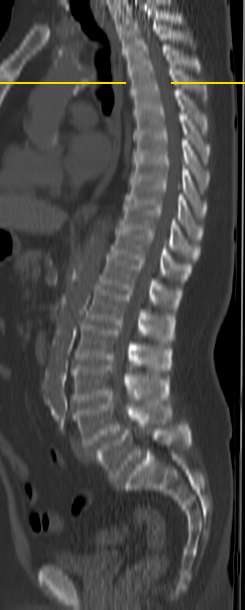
Sagittal CT along the spine; the yellow line, broken over the vertebra, marks the level of the next picture.
The line crosses the T4 vertebral body.
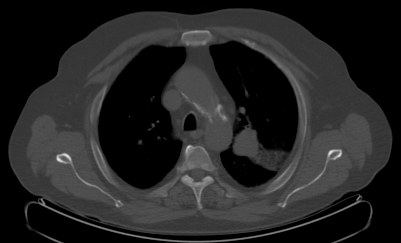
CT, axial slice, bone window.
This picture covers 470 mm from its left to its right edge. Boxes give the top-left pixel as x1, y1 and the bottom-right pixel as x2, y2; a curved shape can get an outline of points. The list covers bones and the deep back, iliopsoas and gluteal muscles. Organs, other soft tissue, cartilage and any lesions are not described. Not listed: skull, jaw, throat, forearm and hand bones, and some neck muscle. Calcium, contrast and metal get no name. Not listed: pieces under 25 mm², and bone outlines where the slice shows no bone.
| Structure | Location |
|---|---|
| T4 vertebra | x1=183 y1=146 x2=212 y2=171 and outline 182,179 194,182 213,180 200,192 199,202 201,207 198,207 192,188 182,182 |
| part of T5 | x1=182 y1=175 x2=191 y2=179 and x1=203 y1=176 x2=211 y2=180 |
| left 3rd rib | outline 270,54 282,61 299,87 306,115 304,134 293,86 |
| left 4th rib | outline 291,164 295,167 289,178 276,189 263,194 |
| left 5th rib | x1=219 y1=180 x2=236 y2=196 |
| right 3rd rib | x1=91 y1=86 x2=105 y2=121 |
| right 4th rib | outline 91,141 96,145 110,177 116,185 111,183 102,173 93,153 |
| right 5th rib | outline 181,165 183,168 182,173 168,188 166,194 164,196 151,195 154,191 171,181 176,176 178,168 |
| sternum | x1=181 y1=30 x2=211 y2=45 |
| left scapula | outline 331,149 340,149 340,156 330,160 317,179 293,192 284,206 281,206 279,204 293,190 307,184 321,172 327,153 |
| right scapula | outline 61,153 67,153 70,156 74,169 83,180 97,186 116,200 119,200 121,205 117,206 110,196 98,188 83,182 77,176 71,165 68,163 59,162 56,159 56,156 |
| left deep back muscles | x1=202 y1=187 x2=230 y2=208 |
| right deep back muscles | x1=166 y1=187 x2=194 y2=208 |